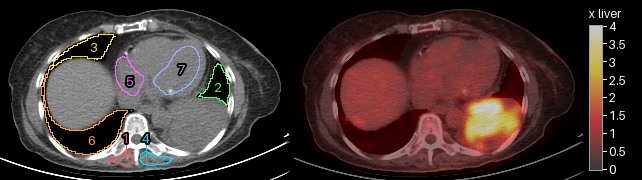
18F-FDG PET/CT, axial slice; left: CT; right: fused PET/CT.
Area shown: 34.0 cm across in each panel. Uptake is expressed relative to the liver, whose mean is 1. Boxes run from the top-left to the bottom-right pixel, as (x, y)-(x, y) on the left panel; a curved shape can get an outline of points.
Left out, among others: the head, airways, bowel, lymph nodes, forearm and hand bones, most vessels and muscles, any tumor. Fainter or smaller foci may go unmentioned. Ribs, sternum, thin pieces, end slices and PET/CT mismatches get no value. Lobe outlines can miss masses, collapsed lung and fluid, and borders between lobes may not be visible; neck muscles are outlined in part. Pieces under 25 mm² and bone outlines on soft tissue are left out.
Level of the lung bases and upper abdomen.
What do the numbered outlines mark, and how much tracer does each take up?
1: right deep back muscles
2: left upper lobe
3: right middle lobe
4: left deep back muscles, mean uptake 0.5 times the liver's
5: right atrium, mean uptake 0.8 times the liver's
6: right lower lobe, mean uptake 0.6 times the liver's
7: left ventricle, mean uptake 0.8 times the liver's
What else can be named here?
Liver: (46, 60)-(112, 127); here 1.0 times the whole liver's mean
Myocardium: outline (185, 40) (192, 40) (200, 45) (205, 57) (205, 69) (194, 90) (186, 95) (170, 98) (168, 95) (186, 88) (196, 77) (200, 67) (197, 49) (192, 45) (181, 46) (152, 80) (148, 74) (170, 48)
Left atrium: (148, 84)-(163, 96)
Right ventricle: (127, 36)-(179, 75); mean uptake 0.8 times the liver's
Aorta: (151, 109)-(170, 127); mean uptake 0.9 times the liver's
Inferior vena cava: (118, 95)-(135, 106)
Sternum: (117, 22)-(143, 32)
Vertebrae (parts of two levels): (113, 114)-(161, 155) and (134, 150)-(138, 161); mean uptake 0.9 times the liver's
Right ribs: (48, 53)-(57, 62) and (37, 74)-(43, 87) and (39, 102)-(43, 118) and (88, 133)-(123, 159) and (49, 137)-(72, 157)
Left ribs: (206, 46)-(219, 58) and (226, 68)-(234, 82) and (228, 96)-(232, 114) and (201, 130)-(223, 152) and (158, 143)-(186, 155)
An area of increased uptake lies in the chest, left of the midline, next to the left upper lobe, covering (171, 96)-(227, 141); peak above 4 times the liver's mean, the top of the scale.